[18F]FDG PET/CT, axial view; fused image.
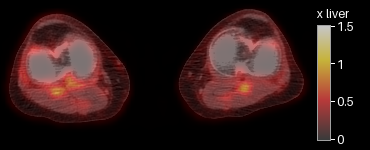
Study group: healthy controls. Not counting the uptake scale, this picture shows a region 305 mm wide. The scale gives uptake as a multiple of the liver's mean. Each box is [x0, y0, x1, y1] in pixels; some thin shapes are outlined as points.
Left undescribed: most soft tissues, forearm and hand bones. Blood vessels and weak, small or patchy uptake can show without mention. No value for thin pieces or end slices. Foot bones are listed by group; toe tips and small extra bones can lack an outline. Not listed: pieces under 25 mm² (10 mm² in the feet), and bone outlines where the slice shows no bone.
Knee region.
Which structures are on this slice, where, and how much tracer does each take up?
On this slice:
- Left tibia: [209, 28, 280, 76]; about 0.1 x liver
- Right tibia: [26, 35, 96, 82]; about 0.1 x liver